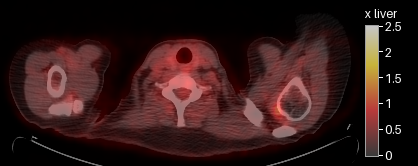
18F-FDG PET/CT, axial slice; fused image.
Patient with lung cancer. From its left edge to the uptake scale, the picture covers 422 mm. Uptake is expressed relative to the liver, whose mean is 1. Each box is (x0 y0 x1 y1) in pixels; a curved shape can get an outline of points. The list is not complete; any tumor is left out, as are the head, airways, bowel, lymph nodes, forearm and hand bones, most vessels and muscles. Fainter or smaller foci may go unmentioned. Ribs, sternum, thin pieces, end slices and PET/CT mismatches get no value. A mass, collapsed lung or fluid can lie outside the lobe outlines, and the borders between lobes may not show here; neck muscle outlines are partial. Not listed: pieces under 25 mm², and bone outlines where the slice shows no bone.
Level of the lower cervical spine.
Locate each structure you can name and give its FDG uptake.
On this slice:
- Left lobe of the thyroid: (193 56 198 67)
- Right lobe of the thyroid: (167 51 175 69)
- Left paraspinal muscles (part): (185 102 205 124); about 0.5 x liver
- Right paraspinal muscles (part): (152 98 173 120); about 0.4 x liver
- Left clavicle: (245 101 262 125)
- Right clavicle: (73 101 82 111)
- Left humerus: (277 77 310 120); about 0.3 x liver
- Right humerus: (47 65 65 98); about 0.4 x liver
- Left scapula: (273 124 294 136)
- Right scapula: (50 97 72 114)
- Cervical vertebra: outline 176,76 191,78 197,88 210,87 183,108 183,125 180,126 175,104 155,84 166,83